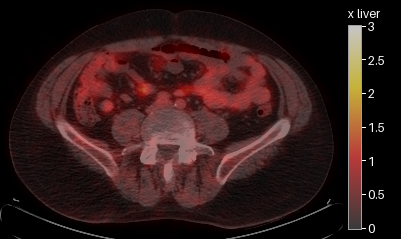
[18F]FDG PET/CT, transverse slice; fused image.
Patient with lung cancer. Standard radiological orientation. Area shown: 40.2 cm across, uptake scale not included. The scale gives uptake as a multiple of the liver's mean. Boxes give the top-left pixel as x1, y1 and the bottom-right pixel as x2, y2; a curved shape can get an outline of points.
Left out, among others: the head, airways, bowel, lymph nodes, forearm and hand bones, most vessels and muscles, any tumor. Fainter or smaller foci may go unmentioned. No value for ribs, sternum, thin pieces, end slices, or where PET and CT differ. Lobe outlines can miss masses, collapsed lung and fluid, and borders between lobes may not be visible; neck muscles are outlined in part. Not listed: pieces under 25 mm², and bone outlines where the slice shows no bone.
Lower abdomen, at the iliac crests.
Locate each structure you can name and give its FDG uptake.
Left common iliac artery: x1=174 y1=99 x2=185 y2=108. Right common iliac artery: x1=157 y1=92 x2=169 y2=102. Left common iliac vein: x1=161 y1=102 x2=171 y2=107. Right common iliac vein at x1=147 y1=103 x2=160 y2=112. Left paraspinal muscles, x1=176 y1=167 x2=215 y2=205, about 0.3 x liver. Right paraspinal muscles x1=116 y1=164 x2=162 y2=203: about 0.3 x liver. Left gluteus medius x1=232 y1=146 x2=277 y2=178: about 0.2 x liver. Right gluteus medius at outline 66,145 71,145 83,152 99,166 100,170 94,172 85,167 68,152. Left psoas muscle x1=194 y1=110 x2=225 y2=141: about 0.3 x liver. The right psoas muscle is at x1=112 y1=110 x2=141 y2=143, about 0.4 x liver. The left iliac bone is at outline 280,120 288,121 286,134 243,160 221,184 216,174 224,157 258,140, about 0.4 x liver. Right iliac bone, outline 63,122 84,139 106,151 115,163 116,172 108,175 92,157 66,139 58,128, about 0.5 x liver. Vertebrae (parts of two levels) outline 191,130 193,139 211,148 213,154 198,153 192,159 179,153 180,145 176,143 157,143 156,151 143,161 140,159 143,149 141,147 122,153 125,148 150,141 155,132 187,135 and x1=144 y1=154 x2=155 y2=163 and x1=179 y1=154 x2=189 y2=162 and x1=164 y1=165 x2=172 y2=180: about 0.4 x liver.